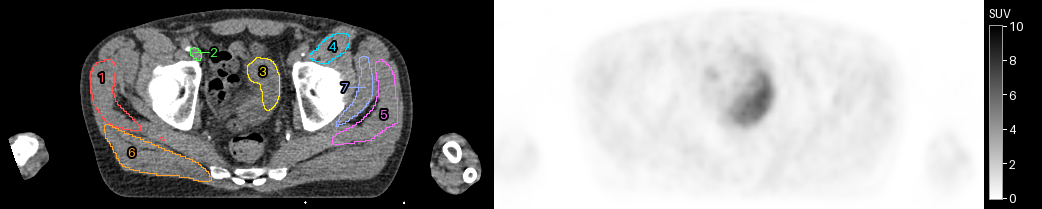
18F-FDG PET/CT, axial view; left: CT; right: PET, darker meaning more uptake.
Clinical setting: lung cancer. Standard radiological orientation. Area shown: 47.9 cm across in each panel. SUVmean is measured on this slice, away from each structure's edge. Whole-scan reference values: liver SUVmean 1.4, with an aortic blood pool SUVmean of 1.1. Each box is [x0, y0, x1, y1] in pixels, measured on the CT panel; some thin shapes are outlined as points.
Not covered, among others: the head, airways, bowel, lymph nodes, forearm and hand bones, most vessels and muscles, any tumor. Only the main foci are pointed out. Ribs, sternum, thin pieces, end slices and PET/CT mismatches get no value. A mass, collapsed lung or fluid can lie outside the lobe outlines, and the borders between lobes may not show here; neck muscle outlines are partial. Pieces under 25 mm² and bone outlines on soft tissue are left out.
The slice passes through the pelvis.
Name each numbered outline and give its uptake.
1: right gluteus medius, SUVmean 0.9
2: right external iliac or femoral vein
3: urinary bladder, peak SUV 6.7 in this picture
4: left iliopsoas, SUVmean 0.7
5: left gluteus medius, SUVmean 0.9
6: right gluteus maximus, SUVmean 0.7
7: left gluteus minimus, SUVmean 0.9
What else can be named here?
Left external iliac or femoral artery: [299, 42, 309, 55]
Right external iliac or femoral artery: [181, 39, 189, 50]
Left external iliac or femoral vein: [289, 48, 301, 63]
Left gluteus maximus: [287, 124, 397, 184]; SUVmean 0.6
Right gluteus minimus: outline 129,68 132,71 132,89 160,117 161,123 145,118 122,95 122,77; SUVmean 0.7
Right iliopsoas: [144, 33, 180, 61]; SUVmean 0.8
Left ilium and acetabulum: [292, 61, 345, 130]; SUVmean 0.7
Right ilium and acetabulum: [150, 61, 200, 129]; SUVmean 0.6
Sacrum: [210, 167, 286, 184]; SUVmean 0.7
Left femur: [320, 77, 346, 100]
Right femur: [148, 77, 178, 102]
Increased uptake in or close to the urinary bladder lies at [241, 74, 277, 123]; peak SUV 6.7 in this picture.